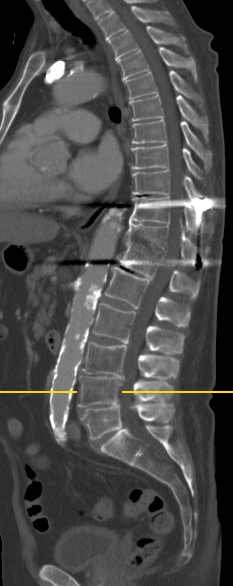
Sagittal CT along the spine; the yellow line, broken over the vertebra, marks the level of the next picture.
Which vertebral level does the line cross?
Level: L4.
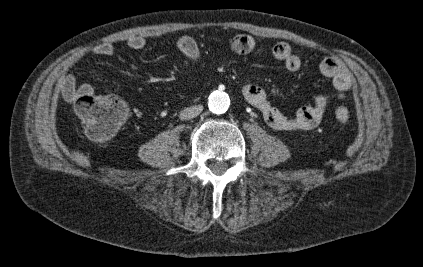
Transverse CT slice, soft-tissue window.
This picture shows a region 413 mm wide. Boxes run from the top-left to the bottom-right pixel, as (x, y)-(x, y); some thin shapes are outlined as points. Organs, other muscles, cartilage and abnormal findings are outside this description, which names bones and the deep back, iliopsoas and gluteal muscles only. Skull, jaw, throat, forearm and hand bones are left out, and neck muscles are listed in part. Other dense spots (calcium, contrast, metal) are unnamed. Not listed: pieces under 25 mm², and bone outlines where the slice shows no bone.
Anatomy:
- L4 vertebra: outline (208, 121) (233, 124) (244, 138) (244, 155) (208, 157) (202, 161) (215, 176) (224, 175) (237, 164) (242, 163) (245, 169) (222, 189) (221, 212) (217, 217) (214, 217) (214, 186) (210, 180) (182, 171) (168, 174) (168, 170) (191, 162) (194, 133)
- Left deep back muscles: (225, 181)-(290, 229)
- Right deep back muscles: (139, 179)-(210, 229)
- Left psoas: (246, 124)-(287, 166)
- Right psoas: (142, 130)-(182, 166)